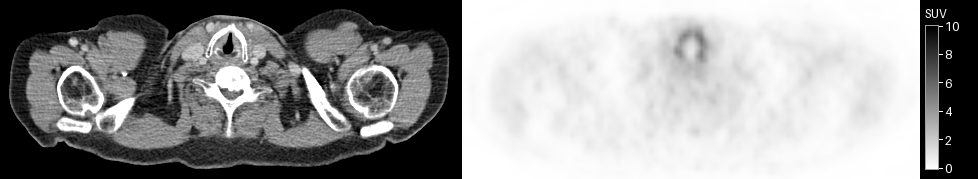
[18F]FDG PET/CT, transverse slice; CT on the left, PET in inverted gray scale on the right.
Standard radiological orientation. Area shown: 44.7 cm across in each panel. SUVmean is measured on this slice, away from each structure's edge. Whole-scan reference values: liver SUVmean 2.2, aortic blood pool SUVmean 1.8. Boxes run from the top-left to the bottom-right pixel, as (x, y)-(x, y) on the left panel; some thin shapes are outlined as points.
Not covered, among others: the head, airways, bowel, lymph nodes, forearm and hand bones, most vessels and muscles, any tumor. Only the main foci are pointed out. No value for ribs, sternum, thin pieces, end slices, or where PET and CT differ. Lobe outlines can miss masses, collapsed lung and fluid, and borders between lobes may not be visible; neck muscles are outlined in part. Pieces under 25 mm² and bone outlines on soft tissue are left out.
The slice passes through the lower neck.
Left deep back muscles (part), (235, 107)-(261, 133), SUVmean about 1.1. Right deep back muscles (part), (192, 101)-(219, 130), SUVmean about 1.1. Left clavicle, outline (301, 67) (308, 70) (330, 105) (343, 116) (344, 121) (337, 129) (313, 105), SUVmean about 0.6. Right clavicle, (96, 97)-(135, 129), SUVmean about 0.5. The left humerus is at (346, 66)-(397, 119), SUVmean about 0.5. Right humerus, (57, 66)-(103, 118), SUVmean about 0.5. Left scapula: (361, 120)-(392, 137). Right scapula, (58, 117)-(90, 133), SUVmean about 0.2. Cervical vertebrae (parts of two levels) at (220, 67)-(244, 77) and outline (217, 73) (224, 74) (232, 82) (237, 80) (235, 78) (247, 76) (249, 87) (268, 87) (271, 90) (235, 106) (229, 126) (228, 113) (222, 102) (208, 95) (201, 84) (194, 83) (194, 79) (202, 79) (216, 85) (228, 101) (234, 101) (245, 92) (242, 87) (229, 89) (220, 86) (215, 80).
Focal uptake in the lower neck, near the midline, in front of the spine, at (211, 28)-(246, 63): peak SUV 5.6 in this picture.